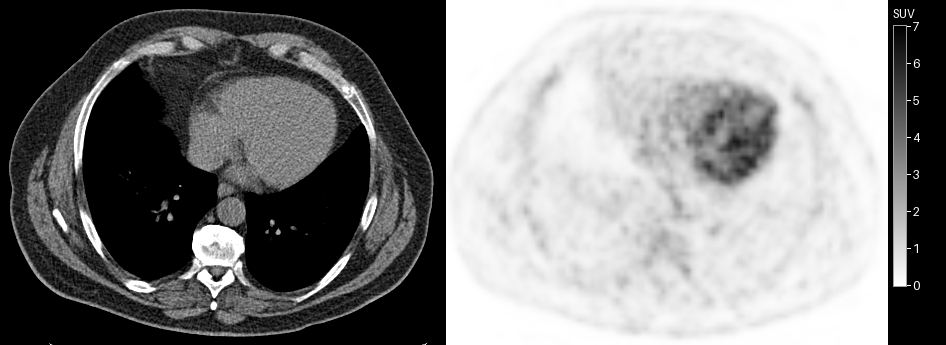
[18F]FDG PET/CT, axial slice; left: CT; right: PET, darker meaning more uptake.
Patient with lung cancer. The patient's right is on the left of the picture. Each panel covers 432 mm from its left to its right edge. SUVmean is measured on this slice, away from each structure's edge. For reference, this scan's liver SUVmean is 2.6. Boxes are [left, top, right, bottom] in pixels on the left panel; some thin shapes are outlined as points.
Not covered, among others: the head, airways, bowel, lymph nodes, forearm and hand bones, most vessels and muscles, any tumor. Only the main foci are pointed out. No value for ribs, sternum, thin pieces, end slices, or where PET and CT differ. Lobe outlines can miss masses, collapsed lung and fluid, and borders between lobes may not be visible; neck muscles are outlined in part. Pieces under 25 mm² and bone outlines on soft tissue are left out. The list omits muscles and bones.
Chest.
Lower lobe of the left lung, [246, 174, 367, 290], mean SUV 0.7, well below the liver. The lower lobe of the right lung is at [83, 131, 216, 278], mean SUV 0.7, well below the liver. Middle lobe of the right lung [85, 63, 167, 144]: mean SUV 0.3, well below the liver. Upper lobe of the left lung [316, 125, 369, 179]: mean SUV 0.6, well below the liver. Heart muscle outline 316,93 330,100 338,120 338,133 329,156 318,169 292,186 266,184 259,173 290,173 307,164 319,152 330,132 330,111 318,101 300,107 278,129 256,140 249,161 242,152 242,137 291,100: mean SUV 3.8, above the liver. Right atrium [190, 110, 235, 167]: mean SUV 1.8, below the liver. The left ventricle is at [250, 102, 330, 173], mean SUV 4.2, above the liver. The right ventricle is at [214, 77, 315, 136], mean SUV 2.5, similar to the liver. Aorta [217, 197, 245, 226]: mean SUV 1.8, below the liver. IVC at [188, 147, 222, 170].